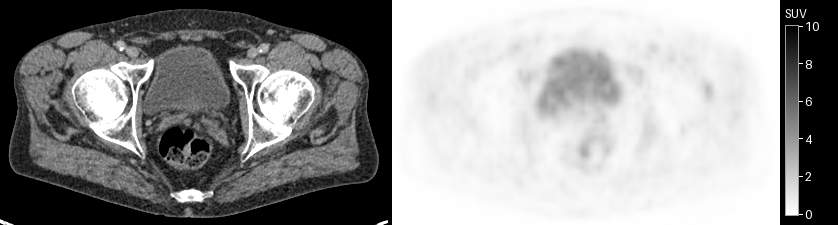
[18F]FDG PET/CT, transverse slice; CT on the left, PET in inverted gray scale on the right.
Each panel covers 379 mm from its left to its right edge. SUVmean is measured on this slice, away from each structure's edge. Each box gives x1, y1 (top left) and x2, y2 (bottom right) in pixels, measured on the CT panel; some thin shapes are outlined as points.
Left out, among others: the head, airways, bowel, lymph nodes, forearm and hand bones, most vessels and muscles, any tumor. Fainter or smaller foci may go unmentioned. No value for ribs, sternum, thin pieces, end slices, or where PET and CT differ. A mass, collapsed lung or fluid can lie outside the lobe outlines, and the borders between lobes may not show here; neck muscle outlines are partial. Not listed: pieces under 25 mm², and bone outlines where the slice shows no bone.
Pelvic level.
[{"structure": "urinary bladder", "location": "x1=144 y1=46 x2=229 y2=113", "uptake": "peak SUV 4.6 in this picture"}, {"structure": "left femoral artery", "location": "x1=259 y1=43 x2=269 y2=51"}, {"structure": "right external iliac or femoral artery", "location": "x1=116 y1=40 x2=126 y2=50"}, {"structure": "left external iliac or femoral vein", "location": "x1=247 y1=46 x2=258 y2=58"}, {"structure": "right external iliac or femoral vein", "location": "x1=127 y1=46 x2=138 y2=58"}, {"structure": "left gluteus maximus", "location": "x1=222 y1=136 x2=355 y2=199", "uptake": "SUVmean 0.5"}, {"structure": "right gluteus maximus", "location": "x1=33 y1=137 x2=161 y2=201", "uptake": "SUVmean 0.5"}, {"structure": "left gluteus medius", "location": "x1=320 y1=129 x2=335 y2=141"}, {"structure": "right gluteus medius", "location": "x1=25 y1=82 x2=61 y2=135", "uptake": "SUVmean 0.8"}, {"structure": "left gluteus minimus", "location": "x1=317 y1=97 x2=326 y2=113"}, {"structure": "right gluteus minimus", "location": "outline 56,76 59,79 59,99 75,124 70,124 60,118 54,110 51,101 51,83"}, {"structure": "left iliopsoas", "location": "x1=267 y1=42 x2=304 y2=67", "uptake": "SUVmean 0.9"}, {"structure": "right iliopsoas", "location": "x1=79 y1=40 x2=116 y2=61", "uptake": "SUVmean 0.7"}, {"structure": "left hip bone around the acetabulum", "location": "outline 229,61 246,67 262,65 268,70 265,80 254,88 253,101 261,114 291,128 283,140 263,147 245,161 241,160 241,154 249,141 249,111 244,88 232,75", "uptake": "SUVmean 1.0"}, {"structure": "right hip bone around the acetabulum", "location": "x1=91 y1=61 x2=153 y2=155", "uptake": "SUVmean 0.8"}, {"structure": "coccyx or lowest sacrum", "location": "x1=174 y1=190 x2=211 y2=201"}, {"structure": "left femur", "location": "x1=258 y1=70 x2=314 y2=126", "uptake": "SUVmean 0.4"}, {"structure": "right femur", "location": "x1=72 y1=69 x2=126 y2=123", "uptake": "SUVmean 0.3"}]
Increased uptake in or close to the urinary bladder lies at x1=162 y1=88 x2=171 y2=96, x1=176 y1=66 x2=191 y2=87 and x1=195 y1=64 x2=216 y2=83; brightest of these: peak SUV 4.6 in this picture.